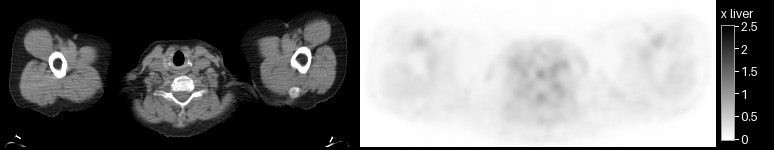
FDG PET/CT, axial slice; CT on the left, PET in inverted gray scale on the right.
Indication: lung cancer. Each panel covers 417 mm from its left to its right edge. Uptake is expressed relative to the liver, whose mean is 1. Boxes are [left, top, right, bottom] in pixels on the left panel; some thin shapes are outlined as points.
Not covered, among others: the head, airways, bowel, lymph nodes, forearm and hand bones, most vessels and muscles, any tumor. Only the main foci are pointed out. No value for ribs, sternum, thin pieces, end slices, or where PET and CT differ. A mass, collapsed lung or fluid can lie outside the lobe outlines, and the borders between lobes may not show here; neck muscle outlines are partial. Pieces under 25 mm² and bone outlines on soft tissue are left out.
The slice passes through the lower neck.
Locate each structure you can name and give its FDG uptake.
[{"structure": "right thyroid lobe", "location": "[163, 58, 167, 68]"}, {"structure": "left deep back muscles (part)", "location": "[188, 103, 203, 118]"}, {"structure": "right deep back muscles (part)", "location": "[155, 102, 173, 118]", "uptake": "mean uptake 0.4 times the liver's"}, {"structure": "left humerus", "location": "[291, 47, 310, 72]", "uptake": "mean uptake 0.2 times the liver's"}, {"structure": "right humerus", "location": "[49, 52, 66, 77]", "uptake": "mean uptake 0.1 times the liver's"}, {"structure": "cervical vertebrae (parts of two levels)", "location": "[172, 76, 192, 90] and [185, 90, 205, 102] and [155, 91, 178, 102] and [178, 102, 187, 107]"}]